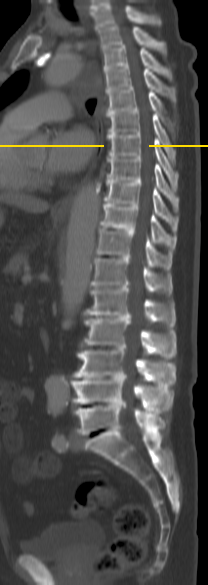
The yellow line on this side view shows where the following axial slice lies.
The slice is at T7.
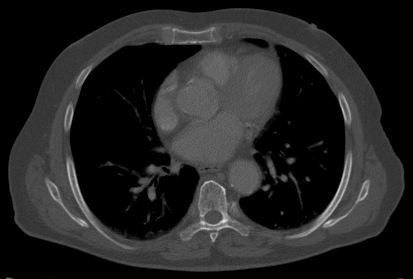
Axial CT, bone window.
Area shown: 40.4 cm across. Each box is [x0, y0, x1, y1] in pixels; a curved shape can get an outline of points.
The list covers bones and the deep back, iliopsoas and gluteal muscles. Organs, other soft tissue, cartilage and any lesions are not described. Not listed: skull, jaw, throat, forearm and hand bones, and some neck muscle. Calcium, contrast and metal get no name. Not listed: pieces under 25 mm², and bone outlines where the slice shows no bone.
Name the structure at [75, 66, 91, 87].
Right 5th rib.
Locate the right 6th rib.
At [65, 103, 73, 132].
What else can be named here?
Left 6th rib: [339, 94, 350, 125]
Part of T6: [211, 233, 218, 241]
Left deep back muscles: [220, 233, 256, 252]
Left 7th rib: outline 349,153 350,173 335,209 307,235 286,238 308,230 325,212 342,181
Right 7th rib: outline 68,159 73,163 82,199 99,229 115,242 133,249 125,249 106,238 83,213 69,182
T7 vertebra: outline 208,180 224,188 227,215 242,223 248,230 247,235 223,227 202,229 188,239 180,238 182,231 200,219 200,188
Right scapula: outline 47,180 57,187 67,209 83,219 86,225 81,225 74,220 51,196 46,184
Right deep back muscles: [171, 233, 208, 253]
Left 5th rib: [306, 54, 327, 75]
Sternum: [171, 28, 215, 43]
Left scapula: outline 366,180 369,181 366,196 347,215 332,225 325,226 330,218 344,214 353,205 362,184